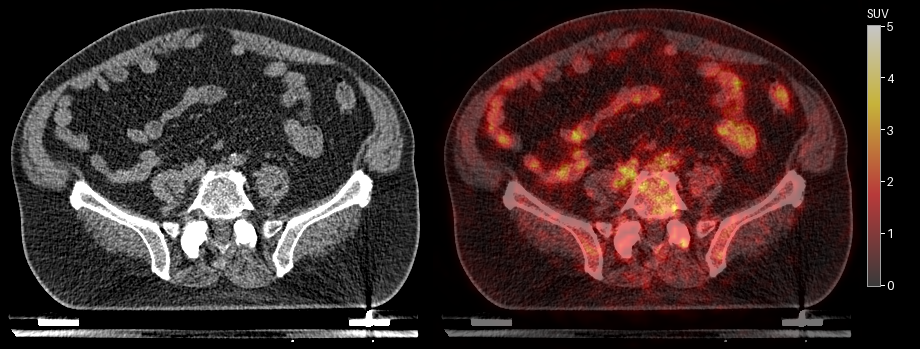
[18F]FDG PET/CT, axial view; left: CT; right: fused PET/CT.
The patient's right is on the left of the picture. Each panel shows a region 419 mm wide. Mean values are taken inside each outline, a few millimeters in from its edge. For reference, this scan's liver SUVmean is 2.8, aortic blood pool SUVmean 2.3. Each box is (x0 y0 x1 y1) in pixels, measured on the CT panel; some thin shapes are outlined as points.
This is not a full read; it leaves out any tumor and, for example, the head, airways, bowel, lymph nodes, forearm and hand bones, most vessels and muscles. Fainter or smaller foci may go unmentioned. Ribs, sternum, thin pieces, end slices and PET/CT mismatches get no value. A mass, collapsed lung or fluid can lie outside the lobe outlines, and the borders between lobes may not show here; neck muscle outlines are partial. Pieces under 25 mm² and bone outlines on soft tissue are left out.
Pelvis.
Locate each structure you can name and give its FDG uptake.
On this slice:
- Left iliac artery: (229 152 247 165)
- Right iliac artery: (194 157 205 168)
- Left iliac vein: (213 162 232 171)
- Right iliac vein: (182 165 201 181); mean SUV 3.0, similar to the liver
- Left paraspinal muscles: (229 251 270 287); mean SUV 0.9
- Right paraspinal muscles: (176 248 216 285); mean SUV 0.9
- Left gluteus medius: (297 205 361 256); mean SUV 0.7
- Right gluteus medius: (76 211 145 258); mean SUV 0.8
- Left psoas muscle: (254 166 287 201); mean SUV 1.2
- Right psoas muscle: (153 171 185 204); mean SUV 0.9
- Left iliac bone: outline 359,169 372,180 367,204 348,205 306,225 293,246 292,267 284,275 277,276 273,254 289,220 332,200; mean SUV 1.3
- Right iliac bone: outline 77,180 84,180 109,205 129,216 156,223 167,246 168,279 153,272 148,246 133,228 82,205 76,208 69,202; mean SUV 1.3
- Sacrum: (263 220 281 236) and (163 222 179 236) and (242 225 253 233) and (186 228 195 233)
- Vertebra: (188 172 252 218) and (189 228 204 253) and (239 229 248 242); mean SUV 2.3